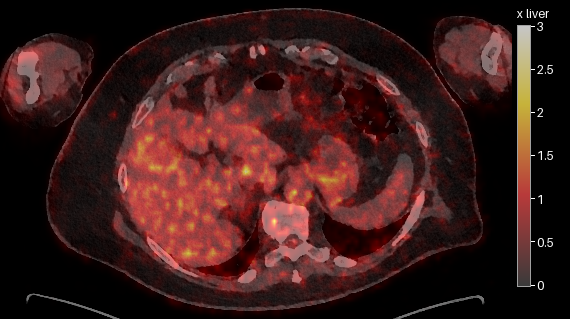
18F-FDG PET/CT, axial view; PET fused with CT.
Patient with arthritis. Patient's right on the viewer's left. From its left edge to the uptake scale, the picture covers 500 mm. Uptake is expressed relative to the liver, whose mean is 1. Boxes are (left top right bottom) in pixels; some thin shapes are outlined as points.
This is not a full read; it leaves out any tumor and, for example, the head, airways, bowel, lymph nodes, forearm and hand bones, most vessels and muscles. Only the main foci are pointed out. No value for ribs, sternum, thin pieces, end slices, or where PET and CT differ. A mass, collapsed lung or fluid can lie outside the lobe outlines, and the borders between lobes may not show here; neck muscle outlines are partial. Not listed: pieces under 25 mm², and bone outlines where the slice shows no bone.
Lower chest and upper abdomen.
The right adrenal gland is at (236 184 252 203). The gallbladder is at (159 134 180 151). Liver (127 95 281 266): mean uptake on this slice 1.0 times the whole liver's mean. The left lower lobe is at (322 217 404 257), mean uptake 0.3 times the liver's. The right lower lobe is at outline 255,230 258,246 243,271 232,276 216,276 202,271 202,267 220,266 234,258 247,245. Spleen (327 154 413 229): mean uptake 0.6 times the liver's. Stomach, (221 71 292 125) and (302 144 358 202) and (321 137 334 143), mean uptake 0.7 times the liver's; within 1 cm of its outline or inside it: peak uptake 2.0 times the liver's mean. Aorta, (284 178 311 203), mean uptake 1.0 times the liver's. Inferior vena cava: (245 174 261 182). Portal and splenic vein at (206 161 223 173) and (225 155 232 161). Left deep back muscles, (300 258 339 278), mean uptake 0.4 times the liver's. Right deep back muscles, (255 261 291 286), mean uptake 0.5 times the liver's. Left humerus, (482 31 503 73), mean uptake 0.3 times the liver's. The right humerus is at (17 51 39 104), mean uptake 0.4 times the liver's. Vertebrae (parts of two levels) (261 206 309 240) and (264 244 324 266) and (293 272 300 280): mean uptake 0.8 times the liver's. Right ribs at (132 98 153 126) and (118 164 126 192) and outline 147,238 151,239 170,256 181,269 196,275 180,271 170,263 167,263 151,248 and (237 269 256 282). The left ribs are at (377 76 399 94) and (415 122 427 146) and outline 421,192 424,192 424,200 420,205 416,220 407,232 392,245 392,242 403,231 403,226 and (322 249 328 259) and (333 256 356 266).